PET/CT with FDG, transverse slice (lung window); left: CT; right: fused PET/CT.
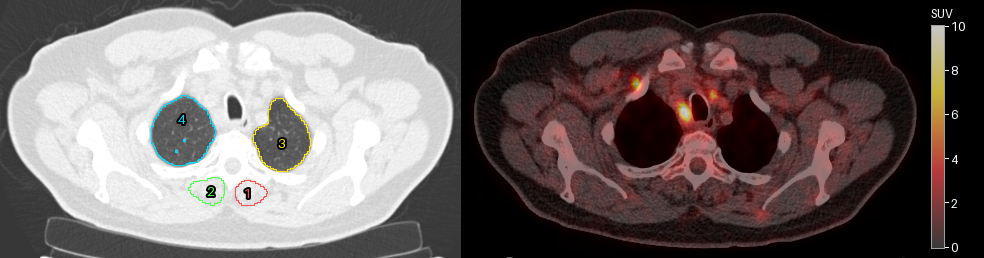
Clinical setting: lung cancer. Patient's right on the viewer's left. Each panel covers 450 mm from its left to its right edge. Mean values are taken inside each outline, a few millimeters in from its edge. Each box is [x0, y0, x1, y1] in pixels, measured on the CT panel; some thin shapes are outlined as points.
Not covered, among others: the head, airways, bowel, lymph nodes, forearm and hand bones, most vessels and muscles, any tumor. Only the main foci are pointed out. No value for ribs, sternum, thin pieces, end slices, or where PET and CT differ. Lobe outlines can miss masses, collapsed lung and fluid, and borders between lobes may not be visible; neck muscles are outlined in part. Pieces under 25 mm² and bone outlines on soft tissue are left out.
Lower neck and top of the chest.
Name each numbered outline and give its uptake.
1: left deep back muscles, SUVmean about 1.0
2: right deep back muscles, SUVmean about 0.8
3: left upper lobe, SUVmean about 0.6
4: right upper lobe, SUVmean about 0.5
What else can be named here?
Left thyroid lobe: [244, 81, 253, 91]
Left clavicle: [245, 48, 272, 69]; SUVmean about 2.0
Right clavicle: [193, 49, 219, 70]; SUVmean about 1.6
Left scapula: outline 364,120 377,127 379,139 363,154 366,169 358,185 362,199 353,205 350,203 353,183 348,177 342,177 333,179 333,183 329,181 303,201 346,164 355,127; SUVmean about 1.5
Right scapula: outline 87,121 98,126 112,159 135,173 159,195 132,175 114,171 106,178 109,200 103,202 97,197 101,184 93,167 93,152 77,140 81,126; SUVmean about 1.4
Sternum: [239, 42, 256, 56] and [212, 42, 228, 53]
Vertebrae (parts of two levels): [216, 130, 250, 151] and outline 222,154 244,155 247,165 263,174 266,182 244,176 230,188 218,174 198,179 202,170 214,166; SUVmean about 2.2
Right ribs: [162, 78, 183, 100] and [138, 124, 147, 143] and outline 213,148 217,151 215,159 189,176 168,177 153,168 153,164 175,169 197,164
Left ribs: [285, 92, 304, 113] and [313, 132, 324, 153] and outline 251,149 267,169 279,174 303,175 303,179 300,182 285,183 268,176 264,168 250,161
There is a focus of increased uptake in the chest, near the midline, next to the right upper lobe (peak over SUV 10, where the scale ends), at [211, 100, 228, 124]. Focal uptake in the lower neck or upper chest, right of the midline, next to a right rib, at [165, 76, 176, 91]: peak SUV 9.9 in this picture. Focal uptake in the lower neck or upper chest, near the midline, next to the left thyroid lobe, at [242, 89, 254, 100]: peak SUV 6.1 in this picture.